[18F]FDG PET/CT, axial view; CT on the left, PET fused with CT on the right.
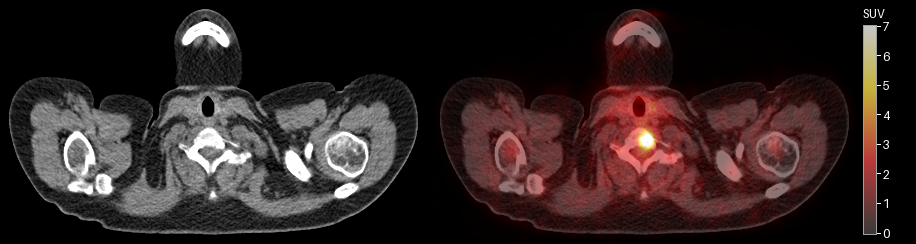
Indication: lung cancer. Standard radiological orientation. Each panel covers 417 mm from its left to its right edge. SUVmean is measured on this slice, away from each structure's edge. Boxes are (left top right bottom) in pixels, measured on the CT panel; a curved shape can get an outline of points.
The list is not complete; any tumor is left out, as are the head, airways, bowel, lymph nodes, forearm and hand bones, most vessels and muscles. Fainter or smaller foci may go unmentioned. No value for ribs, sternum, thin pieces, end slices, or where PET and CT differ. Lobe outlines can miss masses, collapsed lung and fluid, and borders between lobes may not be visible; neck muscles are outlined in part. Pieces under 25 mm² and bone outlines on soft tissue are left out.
Lower neck and top of the chest.
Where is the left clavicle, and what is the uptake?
At (286 152 312 181); SUVmean 1.2.
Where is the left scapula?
At (335 181 357 197) and (306 145 311 156).
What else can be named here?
Left thyroid lobe: (222 108 227 117)
Right clavicle: (96 174 111 192)
Right humerus: (64 131 94 176); SUVmean 1.4
Right scapula: (69 175 92 193)
Left deep back muscles: (216 165 242 191); SUVmean 1.5
Vertebrae (parts of three levels): (201 129 214 133) and outline 215,131 225,140 223,147 204,145 197,149 197,153 209,163 225,155 226,159 209,173 179,145 192,146 196,137 209,137 and (223 151 245 164)
Right deep back muscles: (178 160 203 188); SUVmean 1.5
Right thyroid lobe: (187 108 193 116)
Left humerus: (325 131 367 177); SUVmean 0.8
There is a focus of increased uptake at the edge of the spine (peak above SUV 7, the top of the scale), at (206 127 225 152).